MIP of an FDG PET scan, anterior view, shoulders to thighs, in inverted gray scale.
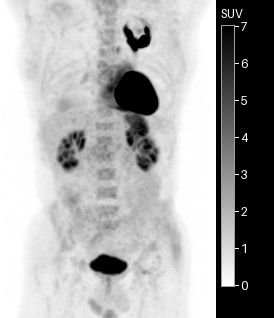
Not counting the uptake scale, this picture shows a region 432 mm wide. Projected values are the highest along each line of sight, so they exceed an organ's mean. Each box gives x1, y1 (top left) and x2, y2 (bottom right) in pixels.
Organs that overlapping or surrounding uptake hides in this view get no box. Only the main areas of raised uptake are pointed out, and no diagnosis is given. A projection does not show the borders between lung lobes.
Visible uptake, head to foot:
- Right thyroid lobe: x1=94 y1=0 x2=107 y2=18; projected value about SUV 2.0
- Heart: x1=90 y1=59 x2=159 y2=119; peak over SUV 7, where the scale ends
- Left kidney: x1=121 y1=124 x2=163 y2=179; peak over SUV 7, where the scale ends
- Right kidney: x1=53 y1=125 x2=91 y2=179; peak over SUV 7, where the scale ends
- Urinary bladder: x1=87 y1=253 x2=129 y2=281; peak over SUV 7, where the scale ends
An area of increased uptake lies in the chest, left of the midline, covering x1=122 y1=17 x2=151 y2=54; peak over SUV 7, where the scale ends. Focal uptake in the chest, left of the midline, at x1=114 y1=46 x2=120 y2=54: peak SUV 3.9 in this picture. A focus of increased uptake lies in the lower neck, near the midline, at x1=101 y1=0 x2=117 y2=7; peak SUV 3.2 in this picture.